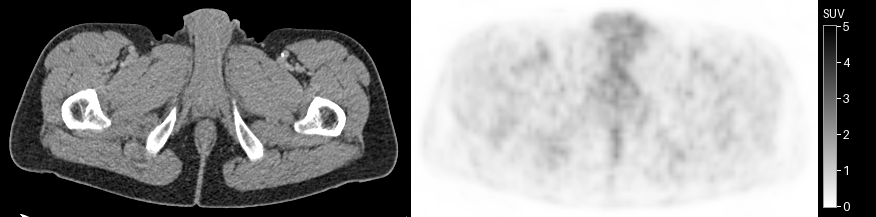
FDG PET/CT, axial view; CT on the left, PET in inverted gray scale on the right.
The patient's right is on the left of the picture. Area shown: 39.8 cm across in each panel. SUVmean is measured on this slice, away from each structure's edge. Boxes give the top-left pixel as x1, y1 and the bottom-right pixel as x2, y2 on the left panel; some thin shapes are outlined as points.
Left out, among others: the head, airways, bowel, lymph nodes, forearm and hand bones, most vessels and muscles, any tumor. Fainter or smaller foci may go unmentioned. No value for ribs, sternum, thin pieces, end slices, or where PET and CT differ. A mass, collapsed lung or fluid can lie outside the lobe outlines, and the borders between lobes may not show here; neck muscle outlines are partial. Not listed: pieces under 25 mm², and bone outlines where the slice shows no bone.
Pelvic level.
[{"structure": "left gluteus maximus", "location": "x1=226 y1=145 x2=355 y2=188", "uptake": "SUVmean about 0.6"}, {"structure": "right gluteus maximus", "location": "x1=48 y1=132 x2=179 y2=182", "uptake": "SUVmean about 0.5"}, {"structure": "left ischium", "location": "x1=234 y1=106 x2=262 y2=161", "uptake": "SUVmean about 0.8"}, {"structure": "right ischium", "location": "x1=146 y1=108 x2=175 y2=153", "uptake": "SUVmean about 0.8"}, {"structure": "left femur", "location": "x1=294 y1=97 x2=345 y2=135", "uptake": "SUVmean about 0.7"}, {"structure": "right femur", "location": "x1=61 y1=89 x2=110 y2=129", "uptake": "SUVmean about 0.8"}]